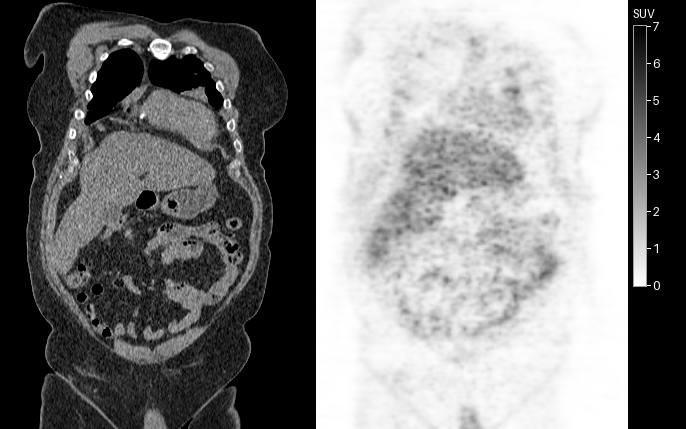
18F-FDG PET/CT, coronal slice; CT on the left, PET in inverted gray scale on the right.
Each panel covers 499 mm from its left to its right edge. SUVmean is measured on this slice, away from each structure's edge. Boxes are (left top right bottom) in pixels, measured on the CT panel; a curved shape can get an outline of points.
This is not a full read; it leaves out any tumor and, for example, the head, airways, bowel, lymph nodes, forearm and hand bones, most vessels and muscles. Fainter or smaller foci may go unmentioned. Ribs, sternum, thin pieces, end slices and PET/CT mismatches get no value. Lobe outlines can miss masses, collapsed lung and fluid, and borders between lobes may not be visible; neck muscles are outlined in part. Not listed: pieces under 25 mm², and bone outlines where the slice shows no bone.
The plane lies in the front part of the trunk.
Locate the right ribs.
At (118 39 129 44) and (100 54 107 59) and (89 73 95 81) and (85 90 91 98) and (75 111 82 117) and (69 129 74 138) and (68 152 74 160).
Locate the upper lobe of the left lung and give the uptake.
At (148 56 203 93) and (202 71 222 106); mean SUV 0.7.
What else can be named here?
Sternum: (149 39 170 59)
Middle lobe of the right lung: outline 120,90 122,92 130,91 117,100 107,113 93,119 90,123 85,123 85,118 91,110 87,108 89,103 100,96 119,92; mean SUV 0.6
Lower lobe of the right lung: (94 111 102 117)
Gallbladder: (104 202 121 224); mean SUV 2.3
Liver: outline 115,131 146,133 157,139 176,144 188,152 198,155 208,163 213,169 213,177 207,183 188,184 187,186 185,184 176,188 167,188 166,190 148,190 144,188 137,198 128,205 116,205 112,201 108,201 103,212 104,222 99,231 87,243 79,247 69,269 62,274 58,273 49,256 49,244 54,239 65,210 68,209 69,204 79,196 82,190 79,179 82,159 85,154 89,154 98,148 107,135; mean SUV 2.8
Upper lobe of the right lung: (90 49 142 102); mean SUV 0.5
Heart muscle: (196 109 215 134); mean SUV 1.8
Stomach with its contents: (152 182 217 218); mean SUV 1.2
Right ventricle: (143 90 205 138); mean SUV 1.7
Left ribs: (191 47 196 51) and (204 64 213 70) and (216 81 223 91) and (224 99 229 108) and (227 120 234 130) and (233 141 240 151)
Focal uptake in the chest, left of the midline, at (196 90 201 93): SUV up to 4.1 here.